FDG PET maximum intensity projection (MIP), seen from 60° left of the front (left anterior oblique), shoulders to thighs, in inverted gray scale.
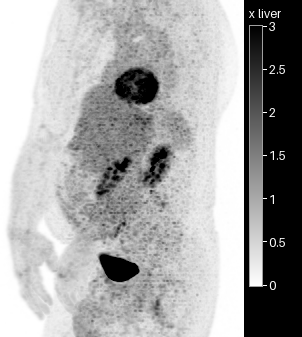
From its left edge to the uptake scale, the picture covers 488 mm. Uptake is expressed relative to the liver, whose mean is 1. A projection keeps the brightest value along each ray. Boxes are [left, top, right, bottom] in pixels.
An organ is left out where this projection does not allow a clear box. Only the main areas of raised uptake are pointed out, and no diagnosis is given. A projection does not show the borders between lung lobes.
| Structure | Location | Uptake |
|---|---|---|
| heart | [95, 56, 160, 105] | peak over 3 x liver, where the scale ends |
| liver | [72, 82, 157, 184] | projected value about 1.4 x the liver's mean |
| spleen | [150, 99, 193, 154] | projected value about 1.1 x the liver's mean |
| left kidney | [130, 139, 176, 197] | peak over 3 x liver, where the scale ends |
| right kidney | [88, 150, 136, 205] | peak over 3 x liver, where the scale ends |
| urinary bladder | [96, 251, 152, 291] | peak over 3 x liver, where the scale ends |